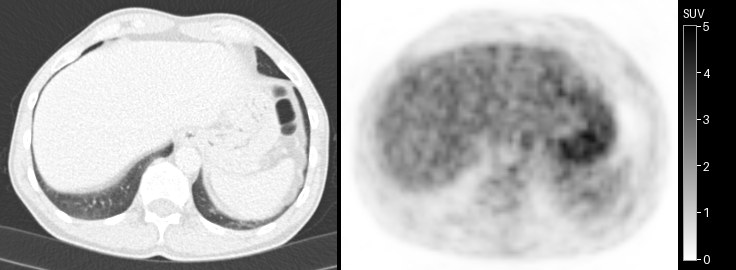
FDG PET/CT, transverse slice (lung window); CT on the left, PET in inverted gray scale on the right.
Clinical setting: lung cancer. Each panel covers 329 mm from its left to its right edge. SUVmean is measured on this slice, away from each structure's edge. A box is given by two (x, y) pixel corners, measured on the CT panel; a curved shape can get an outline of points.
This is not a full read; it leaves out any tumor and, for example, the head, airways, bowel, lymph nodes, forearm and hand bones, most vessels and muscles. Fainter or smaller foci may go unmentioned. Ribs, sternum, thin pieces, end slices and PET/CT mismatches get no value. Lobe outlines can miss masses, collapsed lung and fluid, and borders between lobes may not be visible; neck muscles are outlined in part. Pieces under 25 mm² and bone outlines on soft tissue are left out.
Level of the lung bases and upper abdomen.
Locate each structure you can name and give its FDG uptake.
| Structure | Location | Uptake |
|---|---|---|
| liver | (33, 42)-(242, 188) | mean SUV 2.3 |
| lower lobe of the left lung | outline (200, 169) (209, 199) (220, 211) (235, 219) (268, 219) (293, 202) (282, 215) (266, 224) (245, 230) (223, 227) (204, 218) (195, 207) (192, 185) and outline (294, 88) (299, 91) (302, 97) (310, 123) (308, 159) (303, 114) and (303, 165)-(306, 178) | mean SUV 0.7 |
| lower lobe of the right lung | outline (169, 143) (173, 143) (171, 153) (154, 159) (143, 171) (131, 204) (123, 212) (108, 218) (81, 219) (67, 215) (47, 198) (33, 171) (32, 154) (47, 185) (60, 193) (88, 193) (113, 183) (135, 162) and (81, 42)-(102, 55) | mean SUV 0.7 |
| upper lobe of the left lung | (255, 48)-(286, 78) | - |
| spleen | (210, 159)-(293, 216) | mean SUV 1.9 |
| stomach with its contents | (197, 86)-(280, 178) | mean SUV 3.1 |
| aorta | (175, 146)-(200, 173) | mean SUV 1.8 |
| IVC | (137, 134)-(165, 151) | mean SUV 1.9 |
| left paraspinal muscles | (166, 226)-(233, 250) | mean SUV 0.6 |
| right paraspinal muscles | (98, 223)-(156, 245) | mean SUV 0.7 |
| vertebra | (141, 163)-(186, 205) and outline (146, 209) (149, 213) (156, 214) (160, 219) (165, 219) (172, 214) (179, 214) (179, 221) (169, 222) (163, 228) (161, 238) (157, 223) (144, 219) | mean SUV 1.8 |
| right ribs | (52, 54)-(71, 70) and (29, 94)-(37, 108) and (24, 131)-(29, 148) and (29, 169)-(37, 190) and (57, 211)-(71, 222) and (106, 214)-(123, 224) | - |
| left ribs | (283, 65)-(300, 85) and (309, 111)-(317, 127) and (309, 148)-(316, 165) and (297, 188)-(308, 205) and (201, 217)-(222, 233) and (258, 223)-(274, 235) | - |